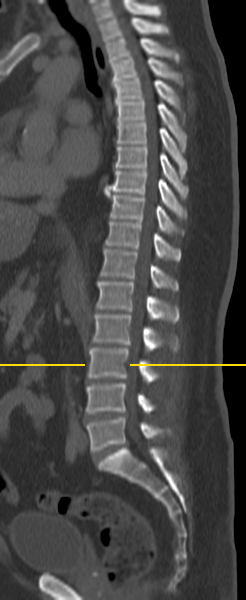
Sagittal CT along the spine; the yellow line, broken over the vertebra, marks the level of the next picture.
The line crosses the L3 vertebral body.
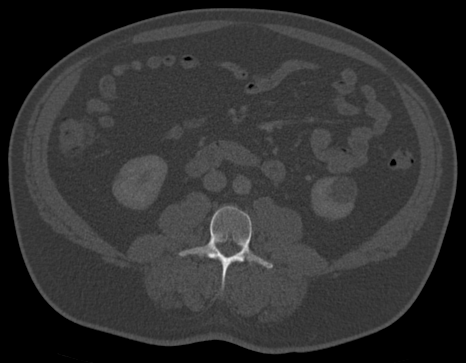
CT, axial slice, bone window.
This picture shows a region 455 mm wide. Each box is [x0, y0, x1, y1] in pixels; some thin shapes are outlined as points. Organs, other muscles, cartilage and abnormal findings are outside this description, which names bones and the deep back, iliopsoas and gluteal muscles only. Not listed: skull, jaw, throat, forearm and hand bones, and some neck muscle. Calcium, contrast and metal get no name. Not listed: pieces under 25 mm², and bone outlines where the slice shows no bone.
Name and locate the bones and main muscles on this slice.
Anatomy:
L3 vertebra: outline 225,206 233,206 248,215 251,223 248,251 270,263 271,267 245,257 232,260 225,269 222,288 223,266 218,257 180,252 202,248 211,240 209,224 212,215
Left deep back muscles: [229, 264, 301, 316]
Right deep back muscles: [148, 258, 219, 307]
Left psoas: [255, 200, 299, 251]
Right psoas: [158, 194, 208, 242]